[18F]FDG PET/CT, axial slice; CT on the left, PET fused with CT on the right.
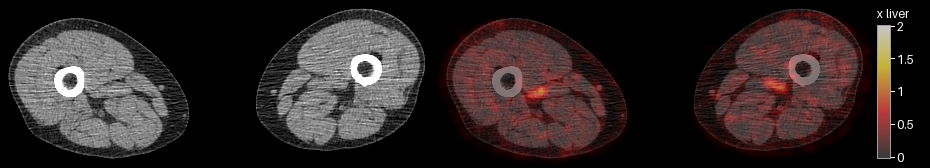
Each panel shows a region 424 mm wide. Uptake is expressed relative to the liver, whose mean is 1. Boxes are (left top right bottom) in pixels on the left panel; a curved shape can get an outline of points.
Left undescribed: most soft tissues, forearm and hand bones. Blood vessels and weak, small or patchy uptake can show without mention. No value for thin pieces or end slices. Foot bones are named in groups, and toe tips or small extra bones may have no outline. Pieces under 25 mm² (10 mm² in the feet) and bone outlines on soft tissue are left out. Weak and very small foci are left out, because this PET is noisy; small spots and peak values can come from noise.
The slice passes through the thighs.
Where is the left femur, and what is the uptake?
At (350 54 382 86); about 0.1 x liver.
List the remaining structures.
Right femur: (54 66 84 97); about 0.1 x liver